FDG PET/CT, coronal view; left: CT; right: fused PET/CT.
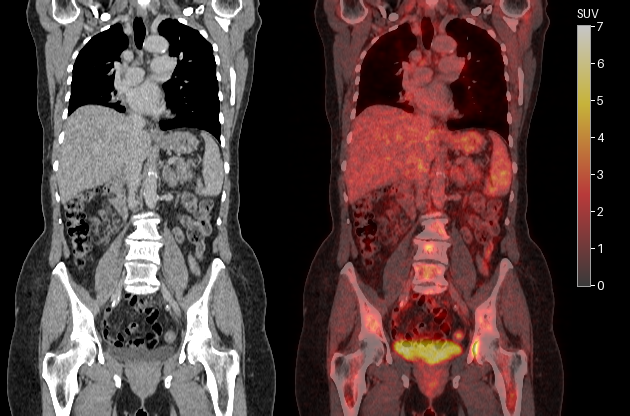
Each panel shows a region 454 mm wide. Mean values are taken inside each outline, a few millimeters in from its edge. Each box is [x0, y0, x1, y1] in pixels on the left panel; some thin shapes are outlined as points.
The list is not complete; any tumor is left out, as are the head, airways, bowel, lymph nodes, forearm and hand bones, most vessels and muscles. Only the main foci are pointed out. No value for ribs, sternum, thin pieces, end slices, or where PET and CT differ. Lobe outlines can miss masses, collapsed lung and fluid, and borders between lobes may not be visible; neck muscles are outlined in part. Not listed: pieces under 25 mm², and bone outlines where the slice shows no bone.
The plane lies in the middle of the trunk.
Outlined structures:
Left adrenal gland: [162, 165, 175, 185]
Urinary bladder: [131, 347, 173, 359]; peak SUV 6.1 in this picture
Liver: [56, 105, 149, 203]; SUVmean 2.2
Left lower lobe: [159, 88, 219, 141]; SUVmean 0.5, well below the liver
Right lower lobe: [68, 105, 77, 113] and [117, 107, 124, 111]
Right middle lobe: [70, 86, 119, 110]; SUVmean 0.4, well below the liver
Left upper lobe: [159, 19, 218, 102]; SUVmean 0.5, well below the liver
Right upper lobe: [71, 24, 127, 93]; SUVmean 0.5, well below the liver
Pancreas: [175, 157, 193, 181]; SUVmean 1.9, similar to the liver
Spleen: [201, 133, 223, 194]; SUVmean 2.6, above the liver
Stomach: [156, 131, 197, 153]; SUVmean 2.6, above the liver
Left atrium: [128, 82, 160, 113]; SUVmean 1.7, below the liver
Aorta: [144, 165, 157, 207] and [145, 36, 168, 51]; SUVmean 1.7, below the liver
Left iliac vein: outline 161,283 165,285 172,299 175,300 179,307 179,316 173,312 172,307 162,295; SUVmean 1.3, below the liver
Right iliac vein: [112, 277, 122, 299]
Inferior vena cava: [124, 144, 141, 209] and [128, 114, 144, 136]; SUVmean 2.4, similar to the liver
Portal and splenic vein: [167, 157, 176, 164]
Pulmonary artery: [123, 67, 143, 85] and [151, 58, 172, 72]; SUVmean 1.6, below the liver
Left gluteus medius: [213, 270, 240, 344]; SUVmean 0.9
Right gluteus medius: [40, 277, 66, 353]; SUVmean 1.0
Left gluteus minimus: outline 208,302 212,302 212,318 223,346 220,346 209,329 208,313 206,312; SUVmean 0.7
Right gluteus minimus: outline 67,298 72,313 69,340 56,351 51,351 53,347 59,344 65,333; SUVmean 1.0
Left iliopsoas: [162, 229, 207, 308]; SUVmean 0.8
Right iliopsoas: outline 120,232 121,243 125,249 121,269 109,295 99,304 97,310 92,312 77,297 68,277 70,275 82,289 95,296 96,268 112,240; SUVmean 0.8
Left ilium and acetabulum: outline 214,259 221,260 224,267 219,268 212,286 207,292 205,314 207,315 207,329 210,332 210,338 198,338 195,340 188,349 191,361 188,359 186,349 185,359 180,363 180,352 187,331 187,311 201,297 206,288 211,276; SUVmean 2.0 away from the focus
Left inferior pubic (ischiopubic) ramus: [164, 375, 171, 387]
Right ilium and acetabulum: outline 58,262 63,262 64,271 67,274 67,280 71,288 76,297 92,315 95,336 102,352 102,363 98,361 98,354 87,342 73,340 70,336 73,329 72,305 64,283 57,273 53,273; SUVmean 2.0
Right inferior pubic (ischiopubic) ramus: [114, 375, 119, 387]
Sacrum: [126, 285, 156, 293]; SUVmean 2.2
Left clavicle: [183, 7, 191, 16]
Right clavicle: [101, 13, 108, 20]
Left femur: [187, 337, 238, 415]; SUVmean 1.3
Right femur: [42, 337, 95, 415]; SUVmean 1.1
Left humerus: [211, 0, 241, 18]; SUVmean 0.5
Right humerus: [52, 0, 78, 23]; SUVmean 0.6
Left scapula: [230, 67, 234, 104] and [215, 15, 229, 31] and [196, 6, 202, 12]; SUVmean 1.4
Vertebrae (parts of five levels): [138, 0, 148, 5] and [133, 212, 151, 216] and [129, 219, 160, 239] and [126, 240, 161, 263] and [125, 262, 158, 284]; SUVmean 2.1 away from the focus
Right ribs: [100, 26, 109, 31] and [84, 37, 89, 44] and [72, 51, 77, 57] and [68, 66, 71, 72] and [67, 77, 70, 83] and [65, 92, 69, 100] and [63, 109, 67, 119] and [59, 133, 63, 143] and [53, 161, 57, 170] and [56, 193, 58, 200]
Left ribs: [178, 19, 186, 23] and [199, 30, 207, 36] and [213, 45, 216, 50] and [215, 56, 218, 65] and [216, 73, 219, 80] and [218, 92, 222, 100] and [219, 112, 223, 123] and [220, 135, 224, 147] and [225, 161, 228, 171] and [222, 191, 224, 200] and [217, 217, 219, 224]
On PET there is increased uptake at [106, 341, 171, 363], in or next to the urinary bladder (peak SUV 6.2 in this picture).
A focus of increased uptake lies in the left acetabulum, at [184, 341, 190, 355]; peak SUV 6.1 in this picture. There is a focus of increased uptake in the spine (peak SUV 4.3 in this picture), at [139, 245, 141, 248].